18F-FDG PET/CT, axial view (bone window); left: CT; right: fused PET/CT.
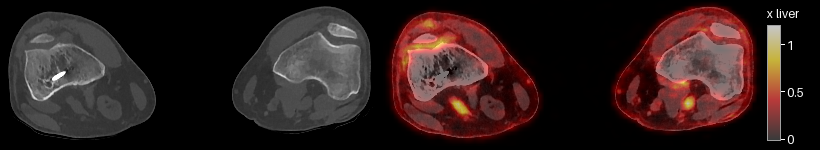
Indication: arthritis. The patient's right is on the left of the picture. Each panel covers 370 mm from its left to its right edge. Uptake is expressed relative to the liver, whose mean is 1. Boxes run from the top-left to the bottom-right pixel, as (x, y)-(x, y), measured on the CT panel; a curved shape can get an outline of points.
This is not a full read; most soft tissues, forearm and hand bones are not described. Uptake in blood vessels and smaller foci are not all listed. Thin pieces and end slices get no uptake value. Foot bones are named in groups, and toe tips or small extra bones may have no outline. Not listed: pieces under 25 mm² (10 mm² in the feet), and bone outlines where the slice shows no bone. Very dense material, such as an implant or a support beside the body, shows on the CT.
At or near the knees.
Outlined structures:
Left femur: (273, 32)-(361, 100); about 0.1 x liver
Right femur: (24, 40)-(105, 100); about 0.1 x liver
Left kneecap: (327, 21)-(357, 37); about 0.2 x liver
Right kneecap: (29, 29)-(54, 42)